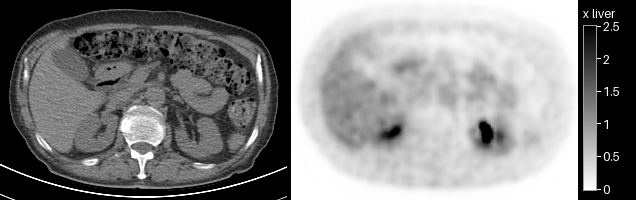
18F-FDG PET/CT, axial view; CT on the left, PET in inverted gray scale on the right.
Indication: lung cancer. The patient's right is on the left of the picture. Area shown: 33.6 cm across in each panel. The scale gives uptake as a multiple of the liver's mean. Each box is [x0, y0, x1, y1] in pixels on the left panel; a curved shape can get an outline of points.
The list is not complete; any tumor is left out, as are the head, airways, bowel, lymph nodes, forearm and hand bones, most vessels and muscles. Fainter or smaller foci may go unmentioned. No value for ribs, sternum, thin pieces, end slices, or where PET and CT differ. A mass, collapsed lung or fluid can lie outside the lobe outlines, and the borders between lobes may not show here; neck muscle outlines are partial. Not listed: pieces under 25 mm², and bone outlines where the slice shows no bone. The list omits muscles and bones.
The slice passes through the abdomen.
The left adrenal gland is at [173, 96, 182, 101]. Gallbladder, [52, 47, 89, 79], mean uptake 0.5 times the liver's. Left kidney [175, 117, 222, 157]: mean uptake 1.3 times the liver's. Right kidney, [75, 113, 117, 151], mean uptake 1.3 times the liver's. Liver [29, 38, 103, 152]: mean uptake on this slice 1.1 times the whole liver's mean. Pancreas: [129, 63, 156, 83]. Spleen at [228, 133, 245, 151]. Aorta, [146, 87, 164, 105], mean uptake 0.9 times the liver's. Inferior vena cava at [113, 88, 133, 102]. Portal and splenic vein: [132, 72, 147, 82].
On PET there is increased uptake at [188, 122, 202, 144], in or next to the left kidney (peak above 2.5 times the liver's mean, the top of the scale). On PET there is increased uptake at [91, 126, 109, 138], in or next to the right kidney (peak above 2.5 times the liver's mean, the top of the scale).